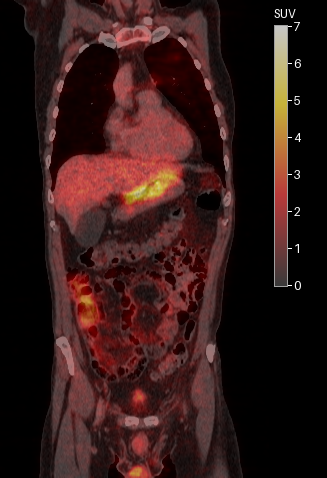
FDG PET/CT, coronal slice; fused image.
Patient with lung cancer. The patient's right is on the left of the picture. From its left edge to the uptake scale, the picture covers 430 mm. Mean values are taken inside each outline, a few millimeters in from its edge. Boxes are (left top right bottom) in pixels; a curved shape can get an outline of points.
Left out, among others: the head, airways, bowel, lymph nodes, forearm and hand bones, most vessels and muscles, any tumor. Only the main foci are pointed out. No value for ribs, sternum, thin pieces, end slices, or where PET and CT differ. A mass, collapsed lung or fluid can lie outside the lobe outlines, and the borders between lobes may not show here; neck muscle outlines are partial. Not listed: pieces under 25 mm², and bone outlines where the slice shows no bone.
The plane lies in the front part of the trunk.
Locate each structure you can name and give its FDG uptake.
| Structure | Location | Uptake |
|---|---|---|
| urinary bladder | (133 392 145 400) | - |
| gallbladder | (75 210 105 245) | SUVmean 0.4 |
| liver | (54 154 182 233) | SUVmean 2.2 |
| left lower lobe | (215 167 224 185) | - |
| right lower lobe | (50 167 56 188) | - |
| right middle lobe | (50 103 107 168) | SUVmean 0.3 |
| left upper lobe | (144 39 223 168) | SUVmean 0.5 |
| right upper lobe | (59 45 117 106) | SUVmean 0.4 |
| stomach | outline 171,174 179,176 184,182 181,194 139,211 130,218 119,218 116,215 119,215 120,208 123,206 132,206 136,202 142,202 150,187 159,178 170,176 | SUVmean 2.8; in or next to it: peak SUV 6.0 in this picture |
| myocardium | (161 118 194 155) | SUVmean 1.6 |
| right atrium | (104 109 124 149) | SUVmean 1.2 |
| left ventricle | (175 129 189 147) | - |
| right ventricle | (124 99 184 160) | SUVmean 1.5 |
| aorta | (112 64 131 106) | SUVmean 1.6 |
| left external iliac or femoral artery | (183 401 185 413) | - |
| right external iliac or femoral artery | (94 397 102 425) | - |
| right femoral vein | (101 409 104 419) | - |
| portal and splenic vein | (115 187 119 192) | - |
| pulmonary artery | (136 90 156 102) | SUVmean 1.2 |
| right gluteus minimus | (61 356 65 374) | - |
| left iliopsoas | (192 364 200 408) | - |
| right iliopsoas | (72 366 93 415) | SUVmean 1.0 |
| left ilium | (206 343 214 361) | - |
| left pubic bone near the pubic tubercle | (144 416 157 425) | - |
| right ilium | (56 336 72 374) | SUVmean 0.8 |
| right pubic bone near the pubic tubercle | (125 416 137 425) | - |
| left clavicle | (144 17 151 25) | - |
| sternum | (115 24 151 46) | - |
| right ribs | (98 32 109 46) and (79 45 88 51) and (65 62 71 72) and (57 81 62 91) and (53 107 58 117) and (49 129 53 140) and (45 156 50 166) and (48 189 52 201) and (50 221 53 228) | - |
| left ribs | (155 26 168 40) and (178 37 185 46) and (194 60 200 68) and (204 79 209 89) and (214 105 219 115) and (219 127 224 140) and (223 156 227 170) and (223 191 229 205) | - |
Focal uptake in the region below the hip bones, near the midline, at (136 472 138 475): peak SUV 4.2 in this picture.
There is also increased uptake at (86 298 89 303) (peak SUV 4.3 in this picture), outside the named organs.